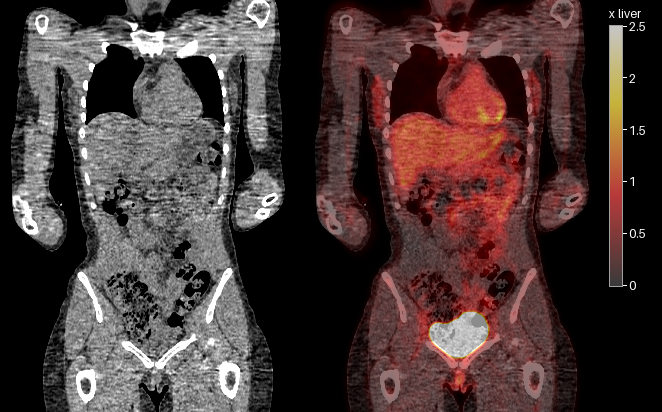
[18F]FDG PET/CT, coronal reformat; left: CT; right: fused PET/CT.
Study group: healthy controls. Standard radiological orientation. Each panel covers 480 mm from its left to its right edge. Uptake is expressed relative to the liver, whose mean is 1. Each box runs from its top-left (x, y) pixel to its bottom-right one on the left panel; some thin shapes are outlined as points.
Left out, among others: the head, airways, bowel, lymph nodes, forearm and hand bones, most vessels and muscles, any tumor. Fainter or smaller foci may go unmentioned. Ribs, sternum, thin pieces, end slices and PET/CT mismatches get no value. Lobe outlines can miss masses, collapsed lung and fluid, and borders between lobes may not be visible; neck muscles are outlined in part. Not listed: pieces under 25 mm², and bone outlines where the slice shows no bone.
The plane lies in the front part of the trunk.
The urinary bladder is at (137, 325) to (176, 355), peak over 2.5 x liver, where the scale ends. The gallbladder is at (105, 173) to (117, 191), mean uptake 0.7 times the liver's. The liver is at (86, 114) to (184, 203), mean uptake on this slice 1.0 times the whole liver's mean. Left lower lobe (203, 94) to (223, 124): mean uptake 0.2 times the liver's. Right lower lobe at (86, 119) to (89, 122). The right middle lobe is at (86, 72) to (135, 119), mean uptake 0.2 times the liver's. Left upper lobe (177, 57) to (220, 107): mean uptake 0.2 times the liver's. The right upper lobe is at (93, 47) to (143, 77), mean uptake 0.2 times the liver's. Pancreas (146, 157) to (176, 179): mean uptake 0.8 times the liver's. Stomach, (170, 122) to (215, 165) and (136, 172) to (146, 179), mean uptake 0.8 times the liver's. Myocardium at outline (178, 85) (186, 85) (195, 89) (200, 98) (201, 110) (193, 124) (180, 124) (171, 113) (169, 101) (173, 89). Right atrium: (133, 78) to (144, 100). Left ventricle, (176, 91) to (198, 121), mean uptake 1.0 times the liver's. Right ventricle (141, 66) to (182, 128): mean uptake 0.9 times the liver's. Left external iliac or femoral artery: (187, 315) to (190, 323). Right external iliac artery at (117, 315) to (120, 320). The left external iliac or femoral vein is at (185, 323) to (190, 333). Right external iliac or femoral vein: (119, 323) to (122, 332). Left gluteus medius (222, 283) to (243, 333): mean uptake 0.2 times the liver's. The right gluteus medius is at (66, 293) to (81, 342), mean uptake 0.2 times the liver's. Left gluteus minimus, (215, 287) to (229, 333), mean uptake 0.2 times the liver's. Right gluteus minimus, (81, 284) to (92, 323), mean uptake 0.2 times the liver's. Left iliopsoas, outline (215, 283) (218, 283) (217, 288) (204, 315) (205, 335) (203, 339) (199, 339) (192, 329) (190, 318) (194, 309) (206, 297) and (206, 349) to (217, 368), mean uptake 0.3 times the liver's. The right iliopsoas is at outline (96, 292) (100, 293) (108, 302) (118, 320) (116, 330) (107, 340) (106, 354) (102, 366) (99, 368) (94, 366) (92, 355) (94, 350) (106, 344) (107, 337) (103, 326) (103, 312) (98, 305), mean uptake 0.3 times the liver's. The left pubic bone is at outline (192, 336) (193, 339) (184, 348) (178, 349) (177, 352) (172, 354) (163, 367) (155, 366) (155, 362) (164, 353) (177, 343) (189, 340), mean uptake 0.7 times the liver's. The left ilium is at outline (227, 268) (231, 270) (231, 273) (214, 301) (212, 319) (208, 323) (206, 320) (208, 308) (218, 288) (222, 274), mean uptake 0.5 times the liver's. Right ilium, outline (78, 273) (85, 274) (88, 280) (102, 314) (100, 322) (96, 317) (96, 309) (92, 298) (86, 286) (80, 281), mean uptake 0.5 times the liver's. Right pubic bone outline (125, 342) (129, 342) (151, 359) (152, 366) (145, 367) (143, 362) (135, 354) (123, 346) (122, 343): mean uptake 0.6 times the liver's. Right clavicle: (131, 23) to (135, 30). Left femur (219, 361) to (239, 398) and (207, 337) to (214, 345): mean uptake 0.3 times the liver's. Right femur, (76, 368) to (94, 402), mean uptake 0.3 times the liver's. Left humerus, (246, 0) to (268, 28), mean uptake 0.2 times the liver's. Right humerus (13, 195) to (28, 213) and (35, 15) to (47, 34): mean uptake 0.2 times the liver's. Sternum: (133, 31) to (163, 56). The right ribs are at (103, 44) to (109, 53) and (89, 65) to (94, 71) and (84, 82) to (88, 90) and (82, 98) to (85, 106) and (82, 113) to (85, 121) and (80, 129) to (83, 137) and (82, 150) to (85, 159) and (86, 174) to (89, 184) and (91, 204) to (94, 207). Left ribs: (178, 43) to (195, 58) and (208, 54) to (213, 62) and (217, 70) to (222, 78) and (221, 88) to (224, 96) and (223, 104) to (226, 112) and (224, 123) to (228, 132) and (223, 145) to (226, 154) and (222, 169) to (224, 178) and (218, 196) to (222, 204).
On PET there is increased uptake at (125, 312) to (183, 357), in or next to the urinary bladder (peak over 2.5 x liver, where the scale ends). The bladder's area of uptake on PET is larger than its outline on the CT.